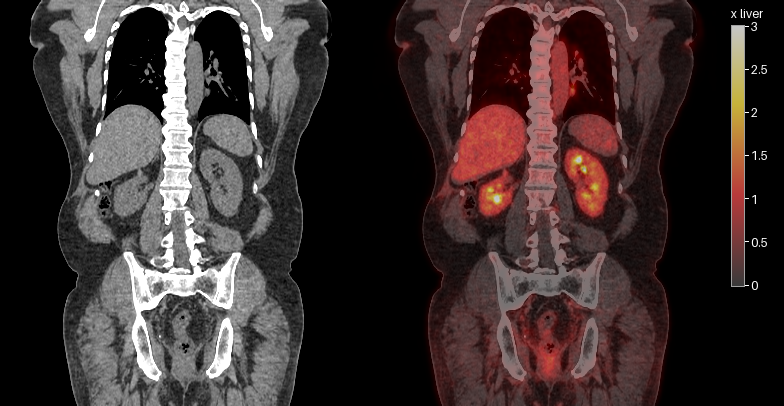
FDG PET/CT, coronal view; CT on the left, PET fused with CT on the right.
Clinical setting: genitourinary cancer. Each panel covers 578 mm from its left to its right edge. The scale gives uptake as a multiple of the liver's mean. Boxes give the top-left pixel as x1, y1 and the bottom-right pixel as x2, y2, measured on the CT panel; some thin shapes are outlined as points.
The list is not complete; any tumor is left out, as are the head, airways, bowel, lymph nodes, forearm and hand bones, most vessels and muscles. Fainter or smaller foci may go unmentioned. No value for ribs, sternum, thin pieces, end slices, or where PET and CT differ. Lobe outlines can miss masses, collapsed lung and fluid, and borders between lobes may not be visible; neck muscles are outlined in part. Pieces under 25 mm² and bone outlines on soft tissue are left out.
The plane lies in the back part of the trunk.
Right adrenal at x1=151 y1=151 x2=158 y2=163. The left kidney is at x1=199 y1=150 x2=242 y2=217, about 1.3 x liver. The right kidney is at x1=114 y1=174 x2=146 y2=217, about 1.3 x liver. Liver x1=86 y1=106 x2=159 y2=185: mean uptake on this slice 1.0 times the whole liver's mean. Lower lobe of the left lung x1=194 y1=37 x2=249 y2=124: about 0.3 x liver. The lower lobe of the right lung is at x1=105 y1=43 x2=165 y2=122, about 0.3 x liver. Upper lobe of the left lung, x1=194 y1=12 x2=246 y2=81, about 0.2 x liver. Upper lobe of the right lung x1=112 y1=9 x2=168 y2=53: about 0.2 x liver. The spleen is at x1=203 y1=116 x2=251 y2=157, about 0.7 x liver. Aorta x1=186 y1=41 x2=203 y2=116: about 0.8 x liver. The left paraspinal muscles are at x1=186 y1=0 x2=204 y2=9, about 0.3 x liver. Right paraspinal muscles, x1=161 y1=0 x2=180 y2=8, about 0.3 x liver. Left gluteus maximus x1=245 y1=306 x2=286 y2=405: about 0.2 x liver. Right gluteus maximus x1=83 y1=300 x2=118 y2=405: about 0.2 x liver. Left gluteus medius, x1=235 y1=258 x2=264 y2=319, about 0.1 x liver. Right gluteus medius x1=100 y1=255 x2=128 y2=310: about 0.1 x liver. The left psoas muscle is at x1=192 y1=174 x2=209 y2=219, about 0.1 x liver. The right psoas muscle is at x1=142 y1=177 x2=161 y2=251, about 0.1 x liver. The left pelvic bone is at x1=206 y1=318 x2=233 y2=377, about 0.1 x liver. The left iliac bone is at x1=215 y1=252 x2=240 y2=308, about 0.1 x liver. The right pelvic bone is at outline 124,252 131,252 135,263 139,268 142,268 144,288 150,295 153,306 148,310 142,310 140,314 144,320 148,341 150,342 151,357 161,372 156,380 148,377 144,369 139,367 137,361 137,352 132,341 136,311 133,302 132,278 123,255, about 0.1 x liver. Sacrum x1=144 y1=268 x2=220 y2=307: about 0.1 x liver. Left scapula at outline 252,0 260,9 263,24 265,26 269,26 271,29 272,36 269,40 266,40 263,36 260,13. Right scapula at outline 102,0 105,0 103,1 97,16 95,33 91,40 87,42 85,37 86,31 94,24. The vertebrae (parts of 16 levels) are at x1=180 y1=1 x2=189 y2=11 and outline 165,3 173,6 180,13 193,13 195,10 202,9 199,17 193,20 189,20 184,14 174,18 166,11 and x1=169 y1=23 x2=189 y2=42 and x1=166 y1=40 x2=185 y2=55 and x1=167 y1=56 x2=184 y2=68 and x1=167 y1=69 x2=184 y2=81 and x1=169 y1=81 x2=185 y2=97 and x1=169 y1=98 x2=184 y2=112 and x1=167 y1=113 x2=186 y2=128 and x1=164 y1=130 x2=189 y2=146 and x1=164 y1=148 x2=188 y2=165 and x1=161 y1=169 x2=191 y2=187 and x1=162 y1=191 x2=189 y2=210 and x1=185 y1=211 x2=193 y2=223 and x1=165 y1=213 x2=171 y2=223 and x1=186 y1=229 x2=203 y2=248 and x1=162 y1=232 x2=172 y2=247 and x1=151 y1=249 x2=173 y2=267 and x1=190 y1=249 x2=212 y2=264 and x1=172 y1=268 x2=188 y2=270, about 0.5 x liver. Right ribs at x1=151 y1=3 x2=164 y2=12 and x1=120 y1=6 x2=136 y2=15 and x1=110 y1=22 x2=118 y2=31 and x1=169 y1=22 x2=172 y2=28 and x1=107 y1=37 x2=113 y2=46 and x1=105 y1=51 x2=109 y2=62 and x1=104 y1=70 x2=107 y2=84 and x1=103 y1=94 x2=105 y2=109 and x1=96 y1=123 x2=99 y2=135 and x1=89 y1=154 x2=92 y2=160 and x1=95 y1=191 x2=97 y2=194. Left ribs: x1=202 y1=7 x2=239 y2=15 and x1=240 y1=22 x2=247 y2=31 and x1=191 y1=25 x2=194 y2=33 and x1=243 y1=35 x2=249 y2=44 and x1=246 y1=48 x2=250 y2=61 and x1=247 y1=66 x2=251 y2=81 and x1=250 y1=94 x2=252 y2=109 and x1=252 y1=123 x2=256 y2=138 and x1=258 y1=157 x2=261 y2=166 and x1=253 y1=185 x2=256 y2=192.
On PET there is increased uptake at x1=209 y1=155 x2=216 y2=163, x1=216 y1=167 x2=221 y2=172 and x1=228 y1=185 x2=232 y2=188, in or next to the left kidney (brightest of these: peak above the display maximum of 3 x liver). Increased uptake in or close to the right kidney lies at x1=123 y1=188 x2=127 y2=191 and x1=127 y1=193 x2=135 y2=203; brightest of these: peak above the display maximum of 3 x liver.